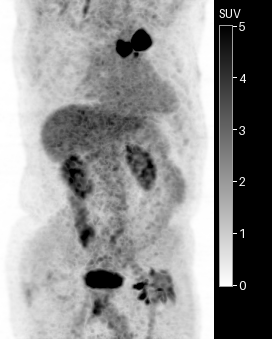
MIP of an FDG PET scan, seen from 35° right of the front (right anterior oblique), from the shoulders to the upper thighs; darker means more uptake.
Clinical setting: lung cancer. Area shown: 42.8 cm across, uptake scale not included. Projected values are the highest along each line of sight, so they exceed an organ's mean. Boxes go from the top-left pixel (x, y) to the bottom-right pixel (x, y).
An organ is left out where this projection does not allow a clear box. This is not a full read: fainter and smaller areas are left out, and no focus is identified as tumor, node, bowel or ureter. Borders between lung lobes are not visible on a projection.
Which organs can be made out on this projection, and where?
The liver is at (39, 104) to (153, 171), projected value about SUV 3.1. Left kidney, (120, 142) to (160, 191), peak over SUV 5, where the scale ends. Right kidney (57, 152) to (99, 201): peak over SUV 5, where the scale ends. Urinary bladder (83, 268) to (125, 297): peak over SUV 5, where the scale ends.
A focus of increased uptake lies in the left lung field, in or next to the left upper lobe, at (130, 28) to (152, 50); peak over SUV 5, where the scale ends. There is a focus of increased uptake in the chest, left of the midline (peak over SUV 5, where the scale ends), at (114, 38) to (133, 59). There is a focus of increased uptake over the left hip bone (peak over SUV 5, where the scale ends), at (132, 281) to (148, 290). There is a focus of increased uptake in the chest, left of the midline (peak over SUV 5, where the scale ends), at (133, 53) to (139, 57). A focus of increased uptake lies over the left femur, at (156, 287) to (163, 291); peak SUV 4.8 in this picture.
Further increased uptake at (79, 227) to (94, 246) and (92, 301) to (102, 315) (brightest of these: peak over SUV 5, where the scale ends) lies outside the named organs, though on this projection it may overlap them. There is also increased uptake at (138, 288) to (147, 300) on this projection (peak over SUV 5, where the scale ends).